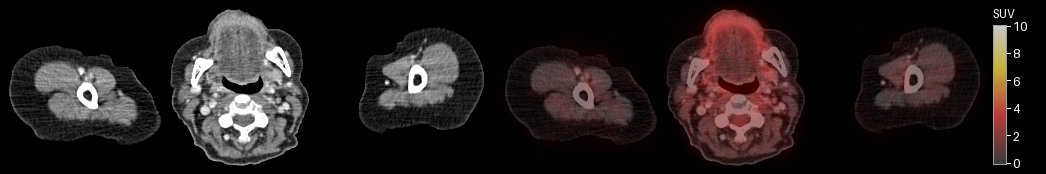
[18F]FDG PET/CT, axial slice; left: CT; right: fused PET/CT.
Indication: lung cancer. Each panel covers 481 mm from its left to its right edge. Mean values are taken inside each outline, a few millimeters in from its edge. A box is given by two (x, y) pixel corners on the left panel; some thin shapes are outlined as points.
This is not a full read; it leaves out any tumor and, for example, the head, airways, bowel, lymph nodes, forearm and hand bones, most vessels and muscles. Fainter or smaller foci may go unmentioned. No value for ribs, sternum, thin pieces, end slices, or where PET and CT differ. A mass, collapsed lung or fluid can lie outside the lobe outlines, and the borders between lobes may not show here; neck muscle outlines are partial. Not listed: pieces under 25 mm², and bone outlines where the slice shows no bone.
Level of the upper cervical spine.
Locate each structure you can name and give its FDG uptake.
Left humerus (409, 64)-(427, 92): SUVmean 0.7. The right humerus is at (77, 81)-(96, 108), SUVmean 0.7. The cervical vertebrae (parts of two levels) are at (234, 96)-(249, 102) and outline (233, 102) (239, 109) (249, 108) (251, 102) (256, 103) (262, 107) (258, 112) (267, 117) (265, 125) (254, 125) (247, 133) (249, 141) (239, 141) (240, 131) (234, 125) (242, 128) (252, 125) (256, 116) (253, 113) (231, 113) (230, 105) and (219, 114)-(232, 127).